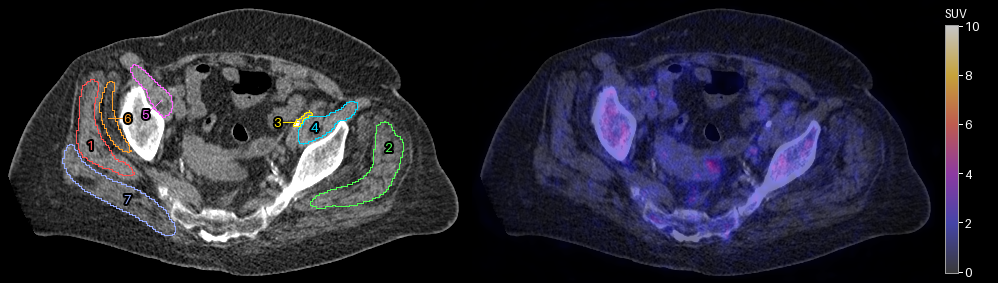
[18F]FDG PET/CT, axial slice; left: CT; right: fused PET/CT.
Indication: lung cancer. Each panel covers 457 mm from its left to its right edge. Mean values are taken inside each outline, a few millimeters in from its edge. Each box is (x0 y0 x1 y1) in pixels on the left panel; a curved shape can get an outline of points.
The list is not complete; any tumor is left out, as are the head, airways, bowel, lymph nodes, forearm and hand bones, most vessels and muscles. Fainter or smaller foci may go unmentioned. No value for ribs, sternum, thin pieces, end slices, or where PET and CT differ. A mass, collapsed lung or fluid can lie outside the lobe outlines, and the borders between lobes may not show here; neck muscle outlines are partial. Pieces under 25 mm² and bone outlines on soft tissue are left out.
Pelvic level.
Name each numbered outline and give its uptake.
1: right gluteus medius, mean SUV 0.8
2: left gluteus medius, mean SUV 0.8
3: left external iliac artery
4: left iliopsoas muscle, mean SUV 1.1
5: right iliopsoas muscle, mean SUV 1.1
6: right gluteus minimus, mean SUV 0.7
7: right gluteus maximus, mean SUV 0.6
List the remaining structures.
Right external iliac or femoral artery: (169 85 178 95)
Left external iliac vein: (286 127 298 148)
Right external iliac vein: (173 96 185 120)
Left gluteus maximus: outline 373,204 383,206 382,214 359,225 309,235 271,248 261,243 270,230 290,222; mean SUV 0.5
Left gluteus minimus: outline 361,119 366,119 371,125 362,166 346,180 327,185 327,179 346,164 352,152 356,125; mean SUV 0.9
Left iliac bone: outline 340,121 348,125 340,163 328,175 304,188 297,197 290,198 282,211 267,214 266,207 292,181 307,145 328,136; mean SUV 2.3
Right iliac bone and acetabulum: (119 87 163 160); mean SUV 2.6
Right iliac bone: (159 187 166 195)
Sacrum: (172 199 266 241); mean SUV 1.7